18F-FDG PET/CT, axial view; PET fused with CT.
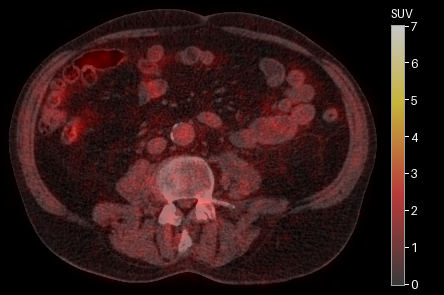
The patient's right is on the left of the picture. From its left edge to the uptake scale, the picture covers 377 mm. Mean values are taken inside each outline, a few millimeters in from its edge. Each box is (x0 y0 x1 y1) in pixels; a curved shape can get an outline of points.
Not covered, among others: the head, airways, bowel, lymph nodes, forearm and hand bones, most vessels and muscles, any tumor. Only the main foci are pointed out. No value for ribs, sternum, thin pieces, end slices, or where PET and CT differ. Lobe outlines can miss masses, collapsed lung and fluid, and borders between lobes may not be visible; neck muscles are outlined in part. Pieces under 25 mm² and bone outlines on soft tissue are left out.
Abdominal level.
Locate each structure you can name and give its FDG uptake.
| Structure | Location | Uptake |
|---|---|---|
| aorta | (170 122 194 146) | mean SUV 1.9 |
| IVC | (147 138 166 154) | mean SUV 1.5 |
| left paraspinal muscles | (195 210 254 263) | mean SUV 0.9 |
| right paraspinal muscles | (113 222 177 263) | mean SUV 1.0 |
| left psoas muscle | (218 153 259 197) | mean SUV 1.1 |
| right psoas muscle | (119 161 151 203) | mean SUV 1.2 |
| vertebrae (parts of two levels) | (158 158 232 223) and (196 212 206 218) and (166 213 180 224) and (180 232 191 251) | mean SUV 1.3 |